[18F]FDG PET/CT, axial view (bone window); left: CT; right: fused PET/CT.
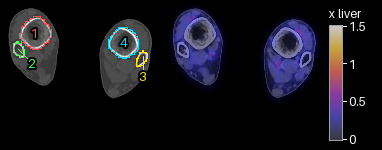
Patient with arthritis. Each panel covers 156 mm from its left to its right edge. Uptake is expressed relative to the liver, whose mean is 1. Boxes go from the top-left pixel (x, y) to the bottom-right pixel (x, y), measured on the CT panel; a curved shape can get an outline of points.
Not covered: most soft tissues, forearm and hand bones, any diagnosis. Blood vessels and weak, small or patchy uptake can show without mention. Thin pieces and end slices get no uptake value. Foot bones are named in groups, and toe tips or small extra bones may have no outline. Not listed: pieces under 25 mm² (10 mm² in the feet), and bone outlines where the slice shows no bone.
The slice passes through the lower legs.
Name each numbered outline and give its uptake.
1: right tibia, about 0.1 x liver
2: right fibula
3: left fibula
4: left tibia, about 0.1 x liver